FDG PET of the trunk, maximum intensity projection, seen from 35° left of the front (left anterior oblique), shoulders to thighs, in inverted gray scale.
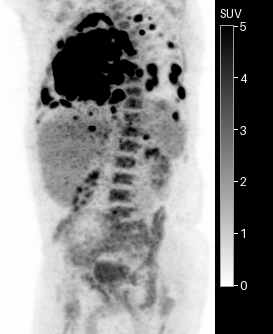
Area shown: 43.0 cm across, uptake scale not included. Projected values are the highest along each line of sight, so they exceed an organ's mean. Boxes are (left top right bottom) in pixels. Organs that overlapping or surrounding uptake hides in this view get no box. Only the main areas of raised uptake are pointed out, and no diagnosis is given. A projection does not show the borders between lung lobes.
| Structure | Location | Uptake |
|---|---|---|
| spleen | (139 99 186 162) | projected value about SUV 2.1 |
| liver | (35 105 130 208) | projected value about SUV 2.3 |
| left kidney | (134 137 175 195) | peak over SUV 5, where the scale ends |
| right kidney | (64 164 105 217) | peak over SUV 5, where the scale ends |
| urinary bladder | (90 260 133 292) | peak SUV 4.2 in this picture |
Increased uptake in the chest covers (47 11 139 108) (peak over SUV 5, where the scale ends). An area of increased uptake lies in the chest, left of the midline, covering (168 62 185 100); peak over SUV 5, where the scale ends. An area of increased uptake lies in the left lung field, in or next to the left lower lobe, covering (144 62 160 91); peak over SUV 5, where the scale ends. A focus of increased uptake lies over the liver, at (89 125 96 131); peak over SUV 5, where the scale ends. Focal uptake in the left lung field, in or next to the left upper lobe, at (138 28 145 35): peak over SUV 5, where the scale ends. There is a focus of increased uptake in the left lung field, in or next to the left upper lobe (peak over SUV 5, where the scale ends), at (149 23 157 29).
Further areas of uptake project over the abdomen or pelvis at (142 134 149 139); peak over SUV 5, where the scale ends.